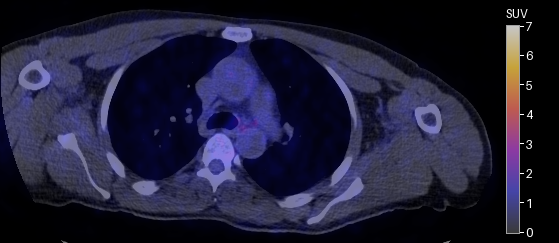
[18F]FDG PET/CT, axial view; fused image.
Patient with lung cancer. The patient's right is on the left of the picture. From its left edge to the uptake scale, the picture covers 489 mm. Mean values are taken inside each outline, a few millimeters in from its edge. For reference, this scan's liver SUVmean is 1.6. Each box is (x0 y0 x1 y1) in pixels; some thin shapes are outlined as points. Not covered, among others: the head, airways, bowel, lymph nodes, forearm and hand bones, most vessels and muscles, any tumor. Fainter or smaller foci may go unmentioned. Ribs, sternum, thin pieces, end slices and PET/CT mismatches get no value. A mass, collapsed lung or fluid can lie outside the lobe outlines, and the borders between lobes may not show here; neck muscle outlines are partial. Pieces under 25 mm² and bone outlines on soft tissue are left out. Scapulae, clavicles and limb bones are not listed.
The slice passes through the chest.
Lower lobe of the left lung, (244 151 325 193), mean SUV 0.5, well below the liver. Lower lobe of the right lung: outline 197,148 187,163 168,175 147,178 138,173 147,168 170,164 193,153. The upper lobe of the left lung is at (252 40 350 173), mean SUV 0.4, well below the liver. Upper lobe of the right lung (107 36 234 172): mean SUV 0.4, well below the liver. Aorta, (215 57 253 101) and (235 127 265 158), mean SUV 1.1, below the liver. Pulmonary artery at (251 88 274 133). Left paraspinal muscles (220 182 250 209): mean SUV 0.5. The right paraspinal muscles are at (174 179 210 204), mean SUV 0.5. Sternum at (222 27 251 41). Vertebra (196 135 235 189): mean SUV 1.4. The right ribs are at outline 120,70 119,79 108,103 103,129 101,126 101,110 103,109 104,97 112,79 and (107 154 123 176) and (134 182 157 193). The left ribs are at (328 68 356 124) and (234 156 239 165) and (331 157 350 186) and (278 194 310 207).